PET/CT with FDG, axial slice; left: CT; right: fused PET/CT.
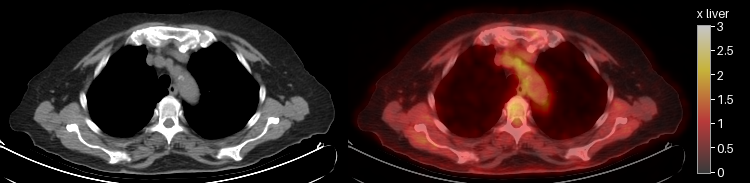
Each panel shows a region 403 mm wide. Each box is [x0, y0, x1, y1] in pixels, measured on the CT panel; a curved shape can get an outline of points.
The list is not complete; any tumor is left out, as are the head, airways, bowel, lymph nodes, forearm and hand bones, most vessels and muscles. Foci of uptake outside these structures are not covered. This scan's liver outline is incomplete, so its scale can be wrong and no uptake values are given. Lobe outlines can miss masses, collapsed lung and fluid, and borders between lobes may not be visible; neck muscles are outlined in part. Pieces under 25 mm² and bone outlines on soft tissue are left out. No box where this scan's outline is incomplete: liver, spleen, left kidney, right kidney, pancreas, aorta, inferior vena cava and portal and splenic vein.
The slice passes through the chest.
Upper lobe of the left lung at [185, 44, 258, 138]. Upper lobe of the right lung at [88, 46, 167, 136]. The left paraspinal muscles are at [173, 133, 193, 149]. Right paraspinal muscles: [143, 133, 165, 150]. The left clavicle is at [179, 38, 198, 52]. Right clavicle: [146, 35, 162, 45]. The left scapula is at outline 270,117 277,118 277,122 270,123 262,135 246,142 240,149 240,159 235,159 228,154 219,155 222,147 235,146 258,136. Right scapula: outline 73,123 77,125 81,137 87,143 109,150 123,151 127,157 110,162 109,155 104,150 84,143 75,131 67,129 67,125. The sternum is at [151, 26, 195, 41]. Vertebrae (parts of two levels) at [160, 96, 178, 106] and outline 160,107 177,107 178,125 186,131 176,131 169,141 160,131 148,132 147,128 155,127 159,123. The right ribs are at [129, 32, 139, 45] and [94, 58, 107, 76] and [81, 95, 86, 108] and [153, 110, 157, 120] and [87, 120, 99, 132]. Left ribs at [204, 32, 214, 45] and [238, 55, 250, 72] and [259, 87, 264, 102] and [247, 114, 258, 127].